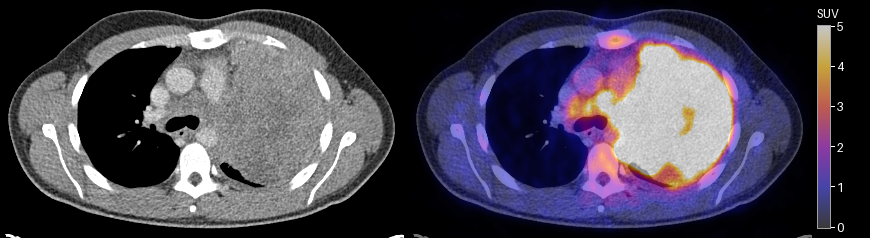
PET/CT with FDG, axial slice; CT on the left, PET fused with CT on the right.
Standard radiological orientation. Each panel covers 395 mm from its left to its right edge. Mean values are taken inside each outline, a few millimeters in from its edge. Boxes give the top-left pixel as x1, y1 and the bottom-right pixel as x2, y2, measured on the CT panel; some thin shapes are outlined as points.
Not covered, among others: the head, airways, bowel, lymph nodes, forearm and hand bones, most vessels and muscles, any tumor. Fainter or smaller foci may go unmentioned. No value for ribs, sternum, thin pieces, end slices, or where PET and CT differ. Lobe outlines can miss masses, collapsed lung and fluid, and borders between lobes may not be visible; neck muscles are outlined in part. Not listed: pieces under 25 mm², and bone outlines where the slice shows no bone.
Thoracic level.
[{"structure": "left lower lobe", "location": "x1=221 y1=162 x2=255 y2=185"}, {"structure": "right lower lobe", "location": "x1=111 y1=141 x2=178 y2=186", "uptake": "SUVmean 0.5"}, {"structure": "right upper lobe", "location": "x1=77 y1=47 x2=178 y2=178", "uptake": "SUVmean 0.4"}, {"structure": "aorta", "location": "x1=165 y1=67 x2=193 y2=92 and x1=196 y1=127 x2=218 y2=146", "uptake": "SUVmean 1.6"}, {"structure": "pulmonary artery", "location": "x1=202 y1=67 x2=223 y2=101"}, {"structure": "left deep back muscles", "location": "x1=199 y1=193 x2=237 y2=214", "uptake": "SUVmean 1.3"}, {"structure": "right deep back muscles", "location": "x1=153 y1=192 x2=189 y2=212", "uptake": "SUVmean 1.1"}, {"structure": "left scapula", "location": "outline 347,132 355,134 354,140 341,149 330,173 309,201 312,190 332,166 340,141"}, {"structure": "right scapula", "location": "outline 45,124 53,126 64,164 78,184 81,193 66,172 55,143 44,134 42,128"}, {"structure": "sternum", "location": "x1=188 y1=29 x2=225 y2=48"}, {"structure": "vertebra", "location": "x1=174 y1=144 x2=217 y2=197", "uptake": "SUVmean 2.7"}, {"structure": "right ribs", "location": "x1=131 y1=42 x2=144 y2=48 and x1=73 y1=76 x2=86 y2=104 and x1=70 y1=125 x2=80 y2=151 and x1=85 y1=167 x2=112 y2=189"}, {"structure": "left ribs", "location": "x1=264 y1=36 x2=284 y2=48 and x1=315 y1=72 x2=329 y2=98 and x1=321 y1=125 x2=330 y2=151 and x1=291 y1=166 x2=315 y2=188"}]
Increased uptake in the chest, left of the midline covers x1=161 y1=43 x2=325 y2=189 (peak above SUV 5, the top of the scale).